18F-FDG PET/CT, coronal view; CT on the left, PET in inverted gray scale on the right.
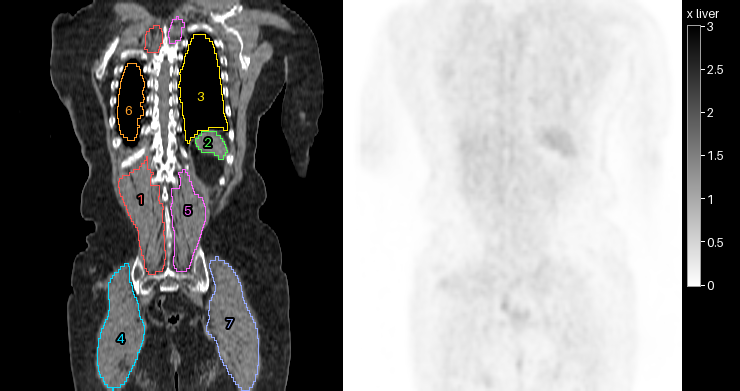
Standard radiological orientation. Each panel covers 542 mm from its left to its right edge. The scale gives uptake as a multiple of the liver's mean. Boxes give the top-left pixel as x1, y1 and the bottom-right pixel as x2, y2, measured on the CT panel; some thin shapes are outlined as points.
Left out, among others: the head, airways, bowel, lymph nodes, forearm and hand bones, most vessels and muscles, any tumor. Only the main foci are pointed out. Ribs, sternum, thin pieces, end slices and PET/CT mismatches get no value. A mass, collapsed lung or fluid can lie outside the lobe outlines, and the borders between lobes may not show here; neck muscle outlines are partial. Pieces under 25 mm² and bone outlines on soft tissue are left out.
The plane lies in the back part of the trunk.
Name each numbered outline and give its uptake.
1: right deep back muscles, mean uptake 0.3 times the liver's
2: spleen, mean uptake 0.7 times the liver's
3: left lower lobe, mean uptake 0.4 times the liver's
4: right gluteus maximus, mean uptake 0.3 times the liver's
5: left deep back muscles, mean uptake 0.3 times the liver's
6: right lower lobe, mean uptake 0.4 times the liver's
7: left gluteus maximus, mean uptake 0.3 times the liver's
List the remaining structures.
Left ilium: x1=194 y1=247 x2=208 y2=290; mean uptake 0.4 times the liver's
Right ilium: x1=132 y1=256 x2=143 y2=287; mean uptake 0.4 times the liver's
Sacrum: x1=140 y1=269 x2=198 y2=293; mean uptake 0.4 times the liver's
Left scapula: outline 234,6 241,6 241,8 231,18 227,18 225,24 228,28 233,28 234,31 237,31 238,37 241,38 241,55 247,56 249,59 247,68 242,68 240,62 239,53 241,47 238,38 230,30 221,27 220,22 215,21 213,18 213,16 224,16 225,13 230,13
Right scapula: outline 114,41 116,41 116,43 111,55 108,56 103,74 101,77 97,77 97,69 99,69 102,65 105,53 108,52
Vertebrae (parts of 15 levels): x1=163 y1=25 x2=165 y2=33 and x1=163 y1=38 x2=167 y2=43 and x1=159 y1=41 x2=181 y2=55 and x1=146 y1=53 x2=162 y2=68 and x1=168 y1=56 x2=176 y2=62 and x1=150 y1=66 x2=159 y2=74 and x1=170 y1=66 x2=172 y2=74 and x1=154 y1=81 x2=157 y2=90 and x1=169 y1=84 x2=171 y2=90 and x1=154 y1=97 x2=157 y2=105 and x1=169 y1=97 x2=171 y2=105 and x1=152 y1=106 x2=158 y2=124 and x1=169 y1=109 x2=173 y2=121 and x1=151 y1=122 x2=159 y2=140 and x1=168 y1=122 x2=175 y2=137 and x1=167 y1=138 x2=176 y2=165 and x1=151 y1=141 x2=162 y2=165 and x1=151 y1=156 x2=156 y2=168 and x1=156 y1=156 x2=180 y2=180 and x1=152 y1=178 x2=153 y2=184 and x1=174 y1=178 x2=177 y2=184 and x1=162 y1=188 x2=167 y2=199 and x1=165 y1=206 x2=169 y2=224 and x1=167 y1=225 x2=170 y2=237 and x1=168 y1=244 x2=170 y2=249
Right ribs: x1=121 y1=50 x2=145 y2=58 and x1=114 y1=63 x2=122 y2=74 and x1=144 y1=63 x2=151 y2=71 and x1=111 y1=78 x2=117 y2=90 and x1=148 y1=78 x2=153 y2=90 and x1=111 y1=94 x2=115 y2=105 and x1=147 y1=94 x2=153 y2=102 and x1=146 y1=106 x2=151 y2=115 and x1=110 y1=116 x2=114 y2=127 and x1=141 y1=125 x2=149 y2=134 and x1=113 y1=135 x2=119 y2=149 and outline 141,147 143,147 144,150 143,155 140,155 139,159 135,159 134,162 131,162 130,165 126,166 126,168 123,168 122,163 124,160 127,160 128,156 132,156 133,153 136,153 137,150 141,149
Left ribs: x1=188 y1=25 x2=211 y2=30 and x1=182 y1=38 x2=187 y2=46 and x1=215 y1=38 x2=222 y2=49 and x1=178 y1=53 x2=182 y2=62 and x1=221 y1=53 x2=226 y2=65 and x1=174 y1=63 x2=178 y2=74 and x1=222 y1=69 x2=227 y2=80 and x1=173 y1=78 x2=176 y2=90 and x1=223 y1=84 x2=227 y2=96 and x1=174 y1=94 x2=177 y2=105 and x1=226 y1=103 x2=230 y2=115 and x1=174 y1=109 x2=178 y2=115 and x1=177 y1=125 x2=181 y2=134 and x1=228 y1=128 x2=233 y2=140 and x1=181 y1=150 x2=186 y2=159 and x1=228 y1=153 x2=233 y2=165 and x1=219 y1=178 x2=223 y2=184